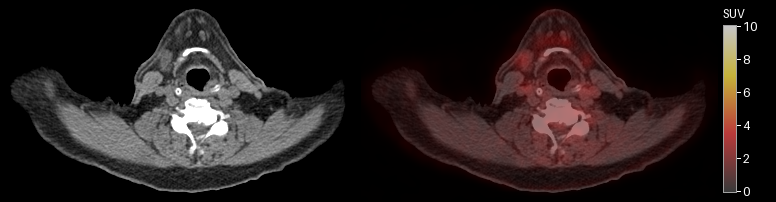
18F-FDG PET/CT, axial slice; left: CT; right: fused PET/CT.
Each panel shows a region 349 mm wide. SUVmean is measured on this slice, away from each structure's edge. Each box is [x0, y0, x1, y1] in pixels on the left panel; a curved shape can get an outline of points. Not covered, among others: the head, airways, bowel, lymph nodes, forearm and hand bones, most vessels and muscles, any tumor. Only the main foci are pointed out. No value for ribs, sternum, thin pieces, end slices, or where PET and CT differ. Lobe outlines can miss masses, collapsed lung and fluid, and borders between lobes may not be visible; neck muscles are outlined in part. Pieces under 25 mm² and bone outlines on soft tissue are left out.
The slice passes through the middle of the neck.
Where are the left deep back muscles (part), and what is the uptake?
At [205, 138, 230, 159]; SUVmean 1.4.
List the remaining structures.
Cervical vertebrae (parts of three levels): [191, 98, 204, 104] and outline 191,98 187,105 190,108 204,108 206,101 214,111 229,115 221,119 218,113 213,122 187,121 187,130 197,145 192,153 191,138 173,128 171,122 173,115 185,116 181,111 187,107 185,101 and [213, 120, 226, 128] and [205, 128, 226, 136]; SUVmean 1.6